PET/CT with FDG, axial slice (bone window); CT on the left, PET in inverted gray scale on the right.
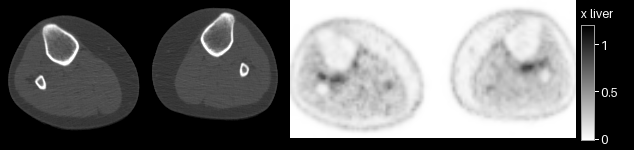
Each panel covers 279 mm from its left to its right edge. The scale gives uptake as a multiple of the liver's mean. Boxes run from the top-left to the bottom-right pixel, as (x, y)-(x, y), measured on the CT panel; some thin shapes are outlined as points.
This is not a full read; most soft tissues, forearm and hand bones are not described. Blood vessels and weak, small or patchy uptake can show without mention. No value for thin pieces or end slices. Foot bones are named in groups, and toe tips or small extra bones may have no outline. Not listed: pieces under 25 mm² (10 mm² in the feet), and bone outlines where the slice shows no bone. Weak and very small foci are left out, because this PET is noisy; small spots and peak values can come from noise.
The slice passes through the lower legs.
Left fibula: (239, 62)-(248, 77). The right fibula is at (35, 75)-(46, 90). Left tibia, (200, 12)-(234, 58), mean uptake 0.2 times the liver's. Right tibia (41, 23)-(78, 67): mean uptake 0.2 times the liver's.